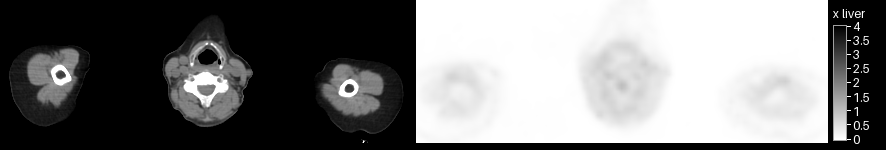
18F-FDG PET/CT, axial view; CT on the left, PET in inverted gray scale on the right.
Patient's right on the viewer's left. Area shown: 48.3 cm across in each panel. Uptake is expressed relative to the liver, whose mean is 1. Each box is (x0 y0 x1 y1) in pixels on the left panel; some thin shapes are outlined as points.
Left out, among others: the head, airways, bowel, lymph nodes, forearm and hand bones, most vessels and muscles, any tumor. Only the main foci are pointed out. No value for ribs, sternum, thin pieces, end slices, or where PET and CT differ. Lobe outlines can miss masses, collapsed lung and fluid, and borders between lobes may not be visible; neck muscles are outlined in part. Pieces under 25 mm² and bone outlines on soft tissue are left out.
The slice passes through the middle of the neck.
The left humerus is at (339 79 358 96), mean uptake 0.5 times the liver's. Right humerus (51 64 70 84): mean uptake 0.3 times the liver's. The cervical vertebra is at (184 73 227 106).